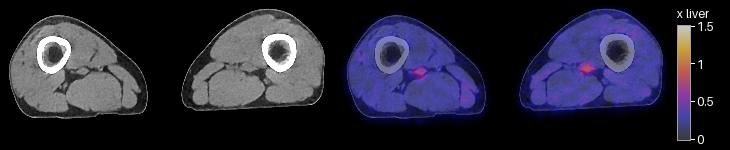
18F-FDG PET/CT, axial slice; CT on the left, PET fused with CT on the right.
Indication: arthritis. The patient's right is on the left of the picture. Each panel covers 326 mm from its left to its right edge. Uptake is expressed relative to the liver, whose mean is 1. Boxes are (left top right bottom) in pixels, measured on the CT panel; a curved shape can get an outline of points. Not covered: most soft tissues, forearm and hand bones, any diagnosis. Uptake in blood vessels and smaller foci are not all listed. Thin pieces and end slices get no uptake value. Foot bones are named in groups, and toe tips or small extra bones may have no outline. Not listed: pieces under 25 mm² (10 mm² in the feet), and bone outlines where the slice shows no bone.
The slice passes through the thighs.
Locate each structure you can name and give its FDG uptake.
[{"structure": "left femur", "location": "(262 32 297 71)", "uptake": "mean uptake 0.1 times the liver's"}, {"structure": "right femur", "location": "(36 35 70 72)", "uptake": "mean uptake 0.1 times the liver's"}]